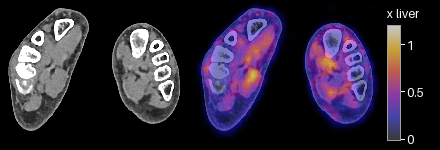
FDG PET/CT, axial view; left: CT; right: fused PET/CT.
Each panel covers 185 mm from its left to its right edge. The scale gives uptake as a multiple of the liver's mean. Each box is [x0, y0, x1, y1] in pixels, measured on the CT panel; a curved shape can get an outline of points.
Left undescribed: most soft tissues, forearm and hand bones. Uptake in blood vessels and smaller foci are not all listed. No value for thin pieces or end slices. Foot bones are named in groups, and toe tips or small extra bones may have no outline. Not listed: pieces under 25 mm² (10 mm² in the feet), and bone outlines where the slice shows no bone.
The slice passes through the ankles or feet.
Left metatarsals [130, 28, 174, 99]: about 0.2 x liver. The right metatarsals are at [15, 30, 45, 96] and [53, 17, 74, 39], about 0.2 x liver.
A focus of increased uptake lies in the left ankle or foot, next to the left metatarsals, at [128, 58, 141, 68]; up to 1.0 x liver. A blood vessel, other physiologic uptake, inflammation or a lesion can look like this.